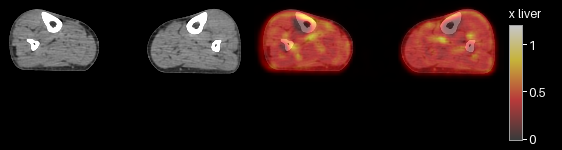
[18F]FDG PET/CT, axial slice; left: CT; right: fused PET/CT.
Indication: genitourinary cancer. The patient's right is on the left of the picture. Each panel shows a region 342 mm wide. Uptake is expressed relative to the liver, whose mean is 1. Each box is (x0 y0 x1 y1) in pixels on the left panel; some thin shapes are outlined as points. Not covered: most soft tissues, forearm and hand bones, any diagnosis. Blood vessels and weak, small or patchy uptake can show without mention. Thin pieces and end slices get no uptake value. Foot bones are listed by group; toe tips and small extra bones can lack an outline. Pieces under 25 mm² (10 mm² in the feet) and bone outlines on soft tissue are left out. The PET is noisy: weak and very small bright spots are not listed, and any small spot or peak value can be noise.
Lower legs.
Left fibula: (211 40 220 51). Right fibula: (27 39 38 50). Left tibia (186 12 207 34): mean uptake 0.2 times the liver's. The right tibia is at (41 12 61 32), mean uptake 0.4 times the liver's.